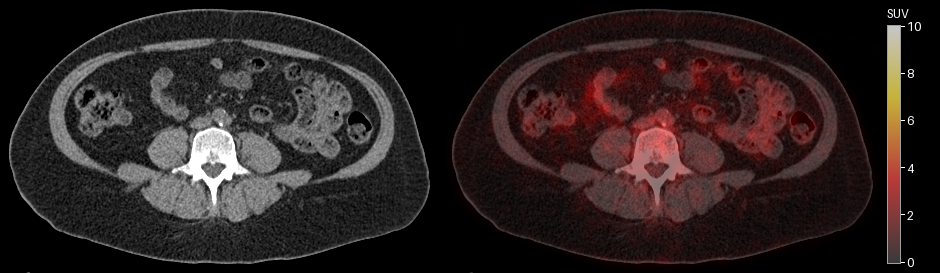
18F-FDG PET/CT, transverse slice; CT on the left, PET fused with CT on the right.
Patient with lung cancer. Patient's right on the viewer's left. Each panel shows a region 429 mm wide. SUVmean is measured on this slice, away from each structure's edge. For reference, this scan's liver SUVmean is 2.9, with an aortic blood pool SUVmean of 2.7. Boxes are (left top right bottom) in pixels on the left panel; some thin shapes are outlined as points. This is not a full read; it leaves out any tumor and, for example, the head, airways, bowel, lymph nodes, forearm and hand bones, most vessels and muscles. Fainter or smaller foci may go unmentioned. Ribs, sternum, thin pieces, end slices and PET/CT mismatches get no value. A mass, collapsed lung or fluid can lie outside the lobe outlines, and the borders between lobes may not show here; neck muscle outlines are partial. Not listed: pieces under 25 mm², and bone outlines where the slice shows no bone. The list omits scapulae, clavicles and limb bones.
Abdomen.
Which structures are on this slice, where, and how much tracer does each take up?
| Structure | Location | Uptake |
|---|---|---|
| aorta | (214 110 227 121) | - |
| left iliac artery | (225 118 230 124) | - |
| inferior vena cava | (194 118 210 127) | - |
| left deep back muscles | (220 176 278 220) | SUVmean about 0.8 |
| right deep back muscles | (145 176 210 217) | SUVmean about 0.8 |
| left psoas | (240 133 278 170) | SUVmean about 1.1 |
| right psoas | (151 128 187 166) | SUVmean about 1.3 |
| vertebra | outline 208,128 227,131 233,141 234,158 247,170 241,174 232,172 230,178 223,178 216,187 214,203 204,178 194,178 184,170 172,170 189,163 195,135 | SUVmean about 2.5 |